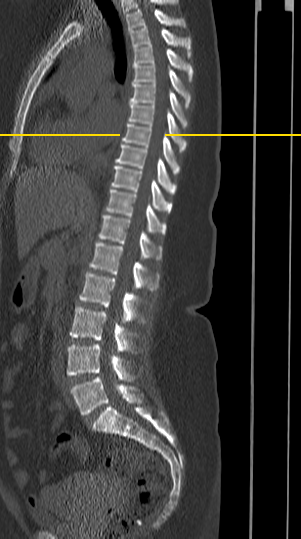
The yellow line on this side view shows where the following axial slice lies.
Level: T8.
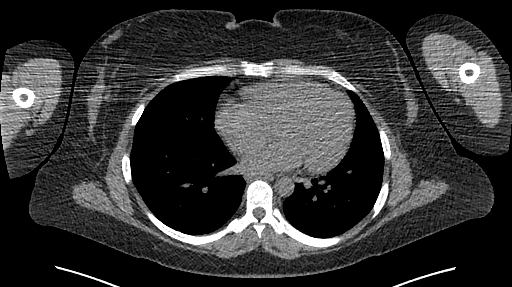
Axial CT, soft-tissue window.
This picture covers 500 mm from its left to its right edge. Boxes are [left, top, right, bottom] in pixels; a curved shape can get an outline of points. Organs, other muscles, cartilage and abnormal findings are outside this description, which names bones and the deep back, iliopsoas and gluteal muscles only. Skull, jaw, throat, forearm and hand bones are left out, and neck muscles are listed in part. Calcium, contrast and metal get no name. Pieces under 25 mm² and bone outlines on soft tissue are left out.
Part of T7 at [255, 226, 262, 236]. T8 at [234, 181, 282, 232]. The sternum is at [243, 64, 269, 75]. Left humerus at [459, 63, 479, 83]. Right humerus: [12, 88, 34, 107]. Left paraspinal muscles at [263, 227, 296, 252]. Right paraspinal muscles: [218, 227, 256, 249]. Right ribs: [132, 104, 143, 123] and [123, 155, 130, 180] and outline 147,212 164,226 197,238 215,234 239,218 232,230 220,237 204,243 191,243 158,228 147,216. The left ribs are at [329, 72, 353, 89] and [380, 129, 390, 155] and [374, 183, 388, 216] and outline 275,209 292,228 306,237 321,240 340,239 325,246 301,242 284,231 274,215.